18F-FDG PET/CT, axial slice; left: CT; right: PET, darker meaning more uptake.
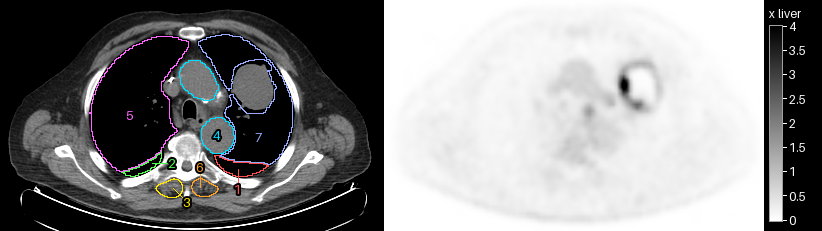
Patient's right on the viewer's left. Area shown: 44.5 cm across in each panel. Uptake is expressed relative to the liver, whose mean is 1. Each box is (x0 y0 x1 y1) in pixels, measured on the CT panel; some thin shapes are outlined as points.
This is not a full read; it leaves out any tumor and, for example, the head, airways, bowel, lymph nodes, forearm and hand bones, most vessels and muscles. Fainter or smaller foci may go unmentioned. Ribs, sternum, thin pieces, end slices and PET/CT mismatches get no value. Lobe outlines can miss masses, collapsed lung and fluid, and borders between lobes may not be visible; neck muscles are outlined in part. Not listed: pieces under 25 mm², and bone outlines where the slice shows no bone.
Chest.
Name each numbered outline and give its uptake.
1: left lower lobe
2: right lower lobe
3: right deep back muscles, mean uptake 0.4 times the liver's
4: aorta, mean uptake 0.7 times the liver's
5: right upper lobe, mean uptake 0.2 times the liver's
6: left deep back muscles, mean uptake 0.3 times the liver's
7: left upper lobe, mean uptake 0.2 times the liver's
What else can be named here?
Left scapula: outline 310,151 320,154 321,158 315,163 304,163 287,181 269,189 260,200 254,199 270,186 288,178
Right scapula: outline 63,145 70,148 76,162 88,175 109,186 119,196 114,198 108,190 100,187 86,176 71,157 59,156 55,149
Sternum: (179 27 204 40)
Vertebrae (parts of two levels): (155 134 217 182) and (184 189 188 197); mean uptake 0.6 times the liver's
Right ribs: outline 103,68 85,114 84,107 89,85 95,75 and (90 152 106 172) and outline 166,155 169,156 169,160 159,168 154,178 131,186 123,185 124,180 148,173 159,166
Left ribs: outline 281,69 288,75 295,88 298,109 293,103 291,93 and (276 146 293 170) and outline 202,153 224,173 239,179 257,180 257,185 244,187 221,179 215,171 202,163 200,158
There is a focus of increased uptake in the chest, left of the midline, next to the left upper lobe (peak above 4 times the liver's mean, the top of the scale), at (234 69 259 110). Focal uptake in the chest, left of the midline, at (202 108 207 115): peak uptake 1.6 times the liver's mean.